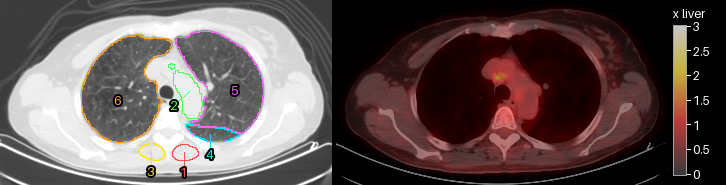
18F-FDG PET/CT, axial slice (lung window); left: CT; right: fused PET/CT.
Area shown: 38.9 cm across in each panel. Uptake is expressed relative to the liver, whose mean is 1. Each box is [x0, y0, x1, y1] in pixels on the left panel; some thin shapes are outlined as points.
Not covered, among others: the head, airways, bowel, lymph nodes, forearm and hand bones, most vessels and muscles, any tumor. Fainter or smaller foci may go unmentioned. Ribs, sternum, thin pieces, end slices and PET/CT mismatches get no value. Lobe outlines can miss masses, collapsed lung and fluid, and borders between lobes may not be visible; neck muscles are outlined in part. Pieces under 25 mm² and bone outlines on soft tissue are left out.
Chest.
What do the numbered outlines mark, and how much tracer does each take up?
1: left paraspinal muscles, about 0.4 x liver
2: aorta, about 0.8 x liver
3: right paraspinal muscles, about 0.4 x liver
4: lower lobe of the left lung
5: upper lobe of the left lung, about 0.2 x liver
6: upper lobe of the right lung, about 0.2 x liver
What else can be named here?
Left scapula: outline 289,103 294,103 295,106 283,115 278,127 271,134 259,140 254,145 250,154 245,154 245,152 259,139 276,128 284,107
Right scapula: outline 43,109 55,110 61,128 82,147 90,151 102,151 105,156 98,154 88,157 81,156 80,149 61,131 54,117 44,113
Sternum: [155, 23, 176, 37]
Vertebrae (parts of two levels): [156, 107, 179, 129] and [154, 134, 163, 138] and [171, 134, 181, 139] and outline 181,136 183,138 172,147 168,156 165,149 153,139 153,137 157,137 173,140; about 1.0 x liver
Right ribs: [110, 29, 132, 42] and [75, 96, 81, 118] and [94, 137, 112, 149]
Left ribs: [250, 51, 264, 72] and outline 262,112 265,112 265,114 258,128 246,141 240,143 242,136 253,126 and [182, 129, 212, 148]
There is a focus of increased uptake in the chest, near the midline (up to 1.8 x liver), at [158, 73, 168, 79].